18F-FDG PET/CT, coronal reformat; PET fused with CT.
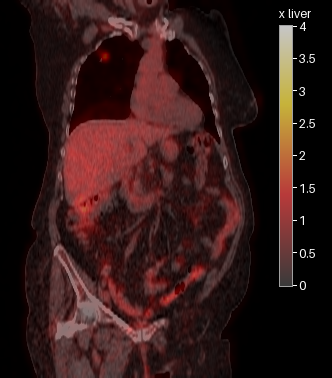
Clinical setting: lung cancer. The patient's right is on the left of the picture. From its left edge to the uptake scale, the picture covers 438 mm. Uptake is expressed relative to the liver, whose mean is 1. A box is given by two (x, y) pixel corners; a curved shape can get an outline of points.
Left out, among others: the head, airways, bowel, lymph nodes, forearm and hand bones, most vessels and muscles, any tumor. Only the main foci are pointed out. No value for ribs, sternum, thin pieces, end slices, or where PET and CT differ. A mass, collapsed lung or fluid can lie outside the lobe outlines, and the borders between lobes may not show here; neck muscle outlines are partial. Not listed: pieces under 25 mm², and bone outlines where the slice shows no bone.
The plane lies in the middle of the trunk.
| Structure | Location | Uptake |
|---|---|---|
| urinary bladder | (136, 319)-(146, 327) | - |
| liver | (63, 119)-(175, 205) | mean uptake on this slice 1.1 times the whole liver's mean |
| right lower lobe | (70, 100)-(126, 130) | mean uptake 0.4 times the liver's |
| right middle lobe | (75, 75)-(132, 115) | mean uptake 0.3 times the liver's |
| left upper lobe | outline (170, 41) (178, 41) (187, 55) (191, 56) (194, 62) (198, 62) (200, 71) (208, 84) (209, 105) (219, 140) (204, 127) (206, 116) (202, 106) (186, 90) (183, 90) (179, 81) (169, 71) (169, 62) (166, 58) (169, 50) (166, 44) (169, 44) | mean uptake 0.2 times the liver's |
| right upper lobe | (79, 37)-(141, 80) | mean uptake 0.2 times the liver's |
| pancreas | (162, 172)-(172, 183) and (133, 178)-(140, 193) | - |
| stomach | (160, 137)-(178, 161) | mean uptake 0.7 times the liver's |
| myocardium | (160, 97)-(202, 130) | - |
| right atrium | (129, 91)-(153, 121) | mean uptake 0.7 times the liver's |
| left ventricle | (173, 103)-(197, 124) | mean uptake 0.5 times the liver's |
| right ventricle | (152, 109)-(167, 124) | - |
| aorta | (137, 47)-(162, 105) | mean uptake 0.8 times the liver's |
| right external iliac artery | (102, 281)-(105, 286) | - |
| right external iliac or femoral vein | (103, 294)-(109, 302) | - |
| main pulmonary artery | (158, 75)-(177, 99) | mean uptake 0.8 times the liver's |
| right gluteus medius | (49, 259)-(63, 321) | mean uptake 0.4 times the liver's |
| right gluteus minimus | (62, 269)-(72, 318) | mean uptake 0.4 times the liver's |
| right iliopsoas | outline (74, 262) (75, 266) (79, 266) (81, 271) (97, 284) (101, 299) (95, 299) (89, 293) (86, 284) (83, 283) (75, 271) and (79, 331)-(89, 346) | mean uptake 0.4 times the liver's |
| left pubic bone | (142, 319)-(163, 340) | mean uptake 0.7 times the liver's |
| right ilium, acetabulum and pubic bone | outline (59, 244) (65, 250) (74, 271) (77, 272) (78, 277) (84, 284) (85, 290) (96, 300) (99, 300) (105, 309) (109, 309) (114, 316) (121, 319) (129, 328) (132, 328) (133, 331) (140, 331) (140, 340) (132, 340) (132, 337) (128, 336) (126, 331) (122, 330) (118, 324) (114, 324) (113, 321) (98, 321) (97, 312) (90, 308) (89, 305) (77, 305) (77, 294) (72, 281) (62, 262) (59, 261) (58, 256) (54, 255) (55, 247) (58, 247) | mean uptake 0.5 times the liver's |
| left clavicle | (155, 19)-(167, 33) | mean uptake 0.5 times the liver's |
| right clavicle | (109, 19)-(136, 36) | - |
| right femur | (56, 303)-(97, 340) | mean uptake 0.3 times the liver's |
| right ribs | (111, 28)-(119, 36) and (96, 44)-(99, 49) and (81, 56)-(85, 61) and (75, 69)-(78, 74) and (72, 78)-(76, 83) and (71, 91)-(74, 96) and (70, 103)-(73, 115) and (66, 125)-(69, 136) and (62, 147)-(63, 155) and (59, 172)-(61, 180) | - |
| left ribs | (185, 47)-(187, 52) and (199, 62)-(202, 68) and (207, 78)-(210, 83) and (209, 94)-(213, 102) and (213, 109)-(217, 118) and (217, 128)-(221, 136) and (223, 156)-(226, 168) | - |
Focal uptake in the right lung field, in or next to the right upper lobe, at (103, 53)-(107, 58): peak uptake 1.8 times the liver's mean.